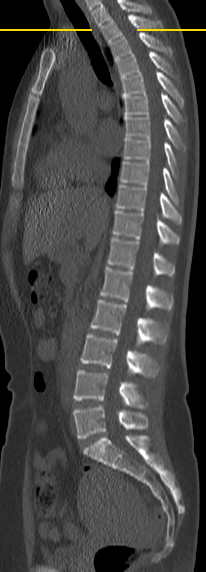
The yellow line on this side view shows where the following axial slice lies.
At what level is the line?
The slice is at T2.
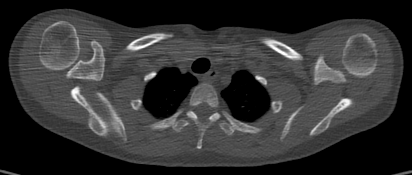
CT, axial slice, bone window.
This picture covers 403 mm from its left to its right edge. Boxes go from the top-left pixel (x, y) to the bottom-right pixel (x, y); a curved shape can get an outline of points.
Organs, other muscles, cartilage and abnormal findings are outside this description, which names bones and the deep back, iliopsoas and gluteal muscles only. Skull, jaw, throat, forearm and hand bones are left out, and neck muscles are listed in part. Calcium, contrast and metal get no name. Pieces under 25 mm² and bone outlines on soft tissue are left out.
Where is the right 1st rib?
At (144, 72) to (156, 80).
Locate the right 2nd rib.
At (130, 100) to (140, 110).
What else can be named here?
Left scapula: (312, 53) to (347, 85) and outline (340, 98) (352, 99) (355, 102) (337, 113) (324, 130) (310, 135) (314, 125) and (282, 111) to (298, 137)
Left 3rd rib: (222, 112) to (260, 133)
Left humerus: (341, 33) to (377, 77)
Left 2nd rib: (272, 101) to (282, 111)
T2 vertebra: (190, 84) to (217, 106) and (197, 124) to (206, 148)
Right 3rd rib: (150, 112) to (181, 129)
Left 1st rib: (255, 75) to (266, 83)
Right deep back muscles: (170, 126) to (196, 147)
Right humerus: (39, 21) to (80, 70)
Left clavicle: outline (263, 38) (283, 43) (298, 53) (302, 59) (299, 62) (289, 59) (265, 44) (261, 40)
Right clavicle: (125, 33) to (171, 51)
Right scapula: (66, 40) to (125, 138)
Part of T3: (173, 118) to (188, 130) and (220, 121) to (232, 134) and (209, 112) to (219, 120) and (187, 111) to (196, 119)
Left deep back muscles: (204, 128) to (229, 148)